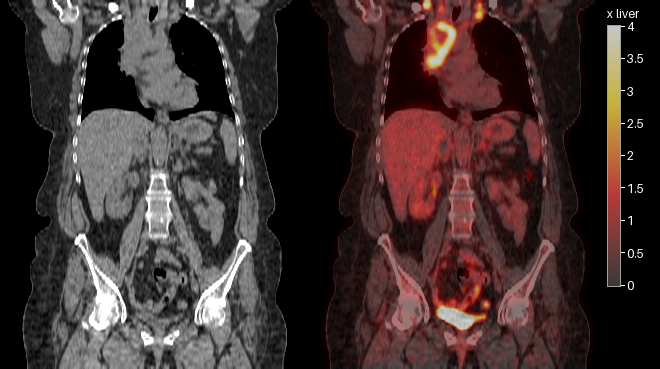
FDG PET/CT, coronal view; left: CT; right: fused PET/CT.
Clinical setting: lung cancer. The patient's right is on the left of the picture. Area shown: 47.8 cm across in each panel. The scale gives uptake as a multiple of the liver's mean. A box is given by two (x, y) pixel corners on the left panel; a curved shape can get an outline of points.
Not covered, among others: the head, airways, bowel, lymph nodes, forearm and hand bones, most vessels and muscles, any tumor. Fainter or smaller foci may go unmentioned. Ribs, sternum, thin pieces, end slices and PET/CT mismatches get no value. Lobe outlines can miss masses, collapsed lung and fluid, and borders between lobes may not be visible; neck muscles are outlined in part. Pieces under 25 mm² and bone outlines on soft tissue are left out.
The plane lies in the middle of the trunk.
Left adrenal gland: (173, 141)-(183, 155). Right adrenal gland: (133, 156)-(141, 162). Urinary bladder (137, 310)-(181, 327): peak above 4 times the liver's mean, the top of the scale. Right kidney (106, 178)-(131, 218) and (127, 172)-(138, 187): mean uptake 1.3 times the liver's. Liver, (78, 109)-(140, 221) and (200, 113)-(214, 118) and (147, 122)-(153, 130), mean uptake on this slice 1.1 times the whole liver's mean. The left lower lobe is at outline (220, 81) (224, 81) (232, 115) (229, 115) (228, 112) (222, 112) (221, 108) (196, 108) (195, 112) (187, 112) (186, 115) (180, 115) (179, 118) (170, 118) (171, 113) (184, 113) (185, 109) (194, 109) (195, 106) (199, 105) (200, 94) (208, 94), mean uptake 0.2 times the liver's. The right lower lobe is at (81, 88)-(140, 118) and (142, 109)-(151, 118), mean uptake 0.3 times the liver's. The right middle lobe is at (85, 69)-(134, 93), mean uptake 0.2 times the liver's. Left upper lobe, (170, 16)-(224, 93), mean uptake 0.2 times the liver's. Right upper lobe, (86, 22)-(122, 71), mean uptake 0.3 times the liver's. Pancreas at (196, 147)-(212, 155). The spleen is at (220, 119)-(236, 165), mean uptake 0.8 times the liver's. Stomach, (170, 116)-(212, 140), mean uptake 0.9 times the liver's. The left thyroid lobe is at (155, 0)-(166, 21). The right thyroid lobe is at (142, 0)-(148, 15). The myocardium is at (174, 78)-(198, 108). The left atrium is at (143, 72)-(178, 102), mean uptake 0.7 times the liver's. Left ventricle: (175, 88)-(187, 102). Aorta, (152, 128)-(166, 168) and (150, 34)-(166, 46), mean uptake 0.7 times the liver's. The left iliac artery is at (169, 238)-(174, 240) and (191, 269)-(192, 277) and (180, 247)-(183, 252). Right iliac artery: (136, 247)-(146, 255). The right external iliac artery is at (123, 275)-(128, 280). Left external iliac vein: (191, 278)-(198, 293). The left iliac vein is at (160, 238)-(169, 243). The right common iliac vein is at (141, 228)-(147, 246). Right iliac vein: (126, 275)-(131, 287). Inferior vena cava at (139, 116)-(147, 152) and (140, 100)-(148, 108). The portal and splenic vein is at (184, 147)-(189, 149). Pulmonary artery, (141, 50)-(172, 68), mean uptake 0.7 times the liver's. Left gluteus medius (240, 253)-(255, 312): mean uptake 0.3 times the liver's. The right gluteus medius is at (64, 247)-(83, 309), mean uptake 0.4 times the liver's. The left gluteus minimus is at (229, 275)-(240, 315). The right gluteus minimus is at (81, 260)-(94, 305), mean uptake 0.4 times the liver's. Left iliopsoas, outline (174, 200) (187, 234) (195, 241) (205, 269) (209, 269) (210, 266) (221, 266) (233, 250) (234, 259) (230, 268) (206, 290) (201, 290) (199, 287) (198, 278) (183, 252) (175, 224) and (215, 319)-(231, 346), mean uptake 0.3 times the liver's. The right iliopsoas is at outline (139, 200) (142, 200) (143, 203) (143, 215) (138, 243) (131, 262) (125, 269) (120, 284) (116, 287) (115, 284) (112, 284) (110, 278) (100, 268) (97, 268) (92, 259) (92, 253) (96, 253) (97, 256) (104, 256) (105, 260) (111, 260) (112, 263) (119, 262) (122, 238) and (93, 335)-(102, 346), mean uptake 0.4 times the liver's. Left ilium and acetabulum outline (239, 241) (246, 241) (250, 249) (243, 256) (231, 278) (230, 287) (224, 297) (225, 305) (209, 305) (208, 309) (203, 313) (203, 318) (197, 324) (194, 321) (194, 313) (202, 294) (229, 271) (234, 262): mean uptake 0.6 times the liver's. The left pubic bone is at (163, 331)-(179, 343). Right ilium and acetabulum, outline (78, 235) (85, 235) (91, 259) (117, 288) (125, 306) (126, 318) (124, 321) (121, 321) (120, 313) (117, 312) (114, 305) (108, 305) (107, 302) (97, 302) (97, 288) (95, 287) (91, 269) (83, 250) (75, 243) (75, 238), mean uptake 0.8 times the liver's. Right pubic bone at (141, 331)-(153, 343). Left clavicle at (186, 0)-(192, 8). Right clavicle: (109, 3)-(117, 12). The left femur is at (202, 303)-(224, 324), mean uptake 0.3 times the liver's. Right femur (84, 300)-(118, 330): mean uptake 0.5 times the liver's. Right humerus (53, 0)-(77, 24): mean uptake 0.6 times the liver's. The vertebrae (parts of three levels) are at (147, 175)-(169, 193) and (146, 197)-(170, 215) and (148, 216)-(168, 237), mean uptake 0.8 times the liver's. Right ribs: (112, 16)-(120, 21) and (100, 25)-(105, 30) and (89, 34)-(94, 40) and (84, 47)-(88, 52) and (82, 63)-(85, 68) and (81, 78)-(84, 87) and (78, 94)-(82, 102) and (77, 116)-(80, 124) and (73, 138)-(76, 146) and (73, 153)-(75, 162) and (76, 175)-(79, 183). Left ribs: (186, 13)-(194, 18) and (201, 22)-(206, 27) and (213, 34)-(218, 40) and (219, 47)-(223, 52) and (223, 59)-(226, 68) and (226, 78)-(229, 87) and (229, 94)-(234, 105) and (235, 113)-(239, 124) and (239, 138)-(243, 146) and (240, 156)-(243, 165) and (240, 178)-(242, 183).
Increased uptake in or close to the right kidney lies at (130, 188)-(132, 193); peak uptake 2.3 times the liver's mean.
There is a focus of increased uptake in the lower neck, right of the midline, next to the right clavicle (peak above 4 times the liver's mean, the top of the scale), at (119, 0)-(128, 8). Increased uptake in the chest, right of the midline covers (122, 22)-(154, 71) (peak above 4 times the liver's mean, the top of the scale). There is a focus of increased uptake in the lower neck or upper chest, left of the midline, next to the left upper lobe (peak uptake 3.3 times the liver's mean), at (171, 0)-(181, 18). Focal uptake in the lower neck or upper chest, right of the midline, next to the right thyroid lobe, at (135, 3)-(140, 12): peak uptake 2.0 times the liver's mean.
Further areas of uptake in the abdomen or pelvis: (173, 285)-(176, 293) and (181, 303)-(184, 305); brightest of these: peak uptake 2.7 times the liver's mean.